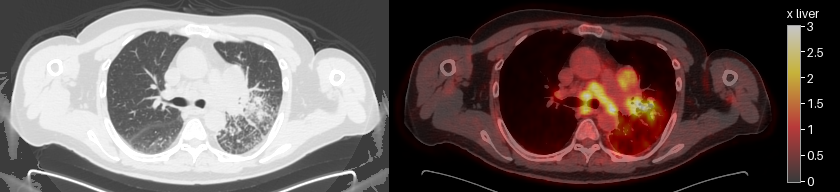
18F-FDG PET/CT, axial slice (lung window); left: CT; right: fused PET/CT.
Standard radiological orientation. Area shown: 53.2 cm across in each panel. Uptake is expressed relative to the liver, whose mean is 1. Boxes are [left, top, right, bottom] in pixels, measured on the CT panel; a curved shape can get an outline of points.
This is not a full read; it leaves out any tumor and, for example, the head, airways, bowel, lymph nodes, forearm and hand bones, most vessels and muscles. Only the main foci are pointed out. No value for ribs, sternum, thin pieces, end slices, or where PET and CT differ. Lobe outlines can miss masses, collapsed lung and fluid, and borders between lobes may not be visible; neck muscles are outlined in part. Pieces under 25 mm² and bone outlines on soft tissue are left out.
Thoracic level.
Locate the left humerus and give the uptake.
At [329, 70, 344, 85]; mean uptake 0.2 times the liver's.
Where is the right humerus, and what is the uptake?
At [47, 59, 62, 75]; mean uptake 0.3 times the liver's.
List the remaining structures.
Left upper lobe: [213, 42, 282, 137]; mean uptake 0.2 times the liver's
Right deep back muscles: [169, 152, 191, 167]; mean uptake 0.5 times the liver's
Right lower lobe: [128, 116, 182, 153]; mean uptake 0.4 times the liver's
Vertebrae (parts of two levels): [183, 119, 206, 139] and [183, 145, 189, 147] and [199, 145, 205, 147] and [181, 146, 206, 161]; mean uptake 0.9 times the liver's
Right upper lobe: [107, 33, 186, 142]; mean uptake 0.2 times the liver's
Left lower lobe: [218, 137, 251, 153] and [253, 135, 260, 146]
Left deep back muscles: [198, 152, 220, 169]; mean uptake 0.6 times the liver's
Sternum: [185, 24, 210, 36]
Right ribs: [122, 35, 133, 44] and [103, 59, 110, 69] and [100, 82, 105, 96] and outline 105,118 109,120 123,144 133,152 145,155 159,154 173,148 181,138 182,142 166,160 134,159 112,139 105,124
Left scapula: [261, 143, 289, 161]
Right scapula: [88, 130, 117, 159]
Pulmonary artery: [210, 70, 234, 108] and [195, 83, 201, 88]; mean uptake 0.9 times the liver's
Aorta: [177, 49, 207, 79] and [204, 109, 223, 130]; mean uptake 0.9 times the liver's
Left ribs: [264, 44, 273, 49] and [279, 60, 286, 68] and [282, 78, 288, 90] and outline 281,113 282,119 276,134 267,146 252,158 221,161 206,143 207,141 212,148 226,154 243,157 252,155 266,144
A focus of increased uptake lies in the chest, near the midline, next to the pulmonary artery and the aorta, at [186, 83, 223, 115]; peak above 3 times the liver's mean, the top of the scale. There is a focus of increased uptake in the chest, left of the midline, next to the left upper lobe and the pulmonary artery (peak above 3 times the liver's mean, the top of the scale), at [234, 94, 268, 125]. There is a focus of increased uptake in the chest, left of the midline, next to the left upper lobe and the pulmonary artery (peak uptake 2.1 times the liver's mean), at [225, 70, 243, 86]. Focal uptake in the left lung field, at [231, 126, 235, 133]: peak uptake 1.6 times the liver's mean. Focal uptake in the chest, left of the midline, next to the aorta, at [226, 116, 229, 125]: peak uptake 1.5 times the liver's mean.